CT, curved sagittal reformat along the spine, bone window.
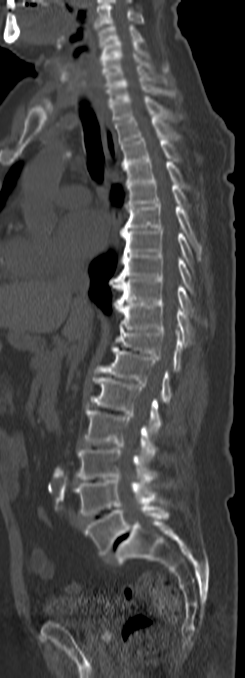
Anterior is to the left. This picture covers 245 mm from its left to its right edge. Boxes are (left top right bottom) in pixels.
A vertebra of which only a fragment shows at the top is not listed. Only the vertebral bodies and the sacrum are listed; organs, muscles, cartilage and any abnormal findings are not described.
The vertebral bodies shown are:
C2: (95 3 111 29) (body and dens)
C3: (100 27 115 41)
C4: (103 43 120 56)
C5: (102 57 119 71)
C6: (106 72 122 86)
C7: (108 84 127 101)
T1: (111 99 130 119)
T2: (117 120 139 140)
T3: (122 141 146 162)
T4: (126 161 152 182)
T5: (129 183 157 203)
T6: (128 207 160 227)
T7: (126 231 161 251)
T8: (123 255 161 276)
T9: (121 280 161 302)
T10: (123 303 161 329)
T11: (120 333 161 355)
T12: (110 351 152 381)
L1: (98 378 139 412)
L2: (87 411 125 443)
L3: (80 450 118 479)
L4: (79 480 118 513)
L5: (87 510 127 550)
Sacrum and coccyx: (116 519 208 647)